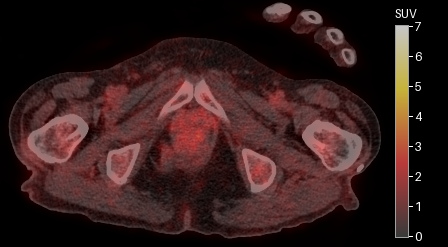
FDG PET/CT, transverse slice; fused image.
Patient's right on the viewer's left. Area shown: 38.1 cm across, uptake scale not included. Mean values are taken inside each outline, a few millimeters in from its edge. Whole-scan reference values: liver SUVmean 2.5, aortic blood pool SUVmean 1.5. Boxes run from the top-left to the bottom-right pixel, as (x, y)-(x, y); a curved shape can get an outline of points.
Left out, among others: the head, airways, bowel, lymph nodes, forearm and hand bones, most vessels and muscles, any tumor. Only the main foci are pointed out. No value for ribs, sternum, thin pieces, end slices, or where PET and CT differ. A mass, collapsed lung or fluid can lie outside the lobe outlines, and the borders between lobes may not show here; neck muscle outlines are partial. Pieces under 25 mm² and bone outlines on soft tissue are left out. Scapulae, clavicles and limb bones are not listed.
Pelvic level.
Anatomy and uptake:
- Left gluteus maximus: (218, 176)-(339, 224); SUVmean 0.7
- Right gluteus maximus: (46, 171)-(168, 220); SUVmean 0.6
- Left iliopsoas: (296, 105)-(317, 123); SUVmean 0.7
- Right iliopsoas: (75, 102)-(91, 115)
- Left hip bone: (241, 148)-(275, 192) and (195, 79)-(228, 121); SUVmean 1.4
- Right hip bone: (107, 144)-(140, 184) and outline (186, 79) (192, 85) (192, 97) (165, 117) (158, 118) (164, 105) (176, 94); SUVmean 1.2